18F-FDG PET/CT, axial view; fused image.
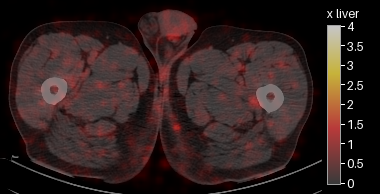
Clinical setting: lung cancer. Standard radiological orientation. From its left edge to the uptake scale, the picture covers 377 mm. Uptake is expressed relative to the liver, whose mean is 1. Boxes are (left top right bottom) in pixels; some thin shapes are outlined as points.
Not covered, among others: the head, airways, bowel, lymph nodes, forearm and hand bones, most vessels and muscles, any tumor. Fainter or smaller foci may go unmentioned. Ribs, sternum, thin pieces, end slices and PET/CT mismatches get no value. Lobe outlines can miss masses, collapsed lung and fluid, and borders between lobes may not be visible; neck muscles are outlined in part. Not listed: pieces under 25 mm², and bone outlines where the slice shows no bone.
Upper thighs.
| Structure | Location | Uptake |
|---|---|---|
| left gluteus maximus | (209 132 266 166) | mean uptake 0.2 times the liver's |
| right gluteus maximus | (49 121 116 165) | mean uptake 0.2 times the liver's |
| left femur | (256 84 283 112) | mean uptake 0.2 times the liver's |
| right femur | (41 77 67 104) | mean uptake 0.3 times the liver's |